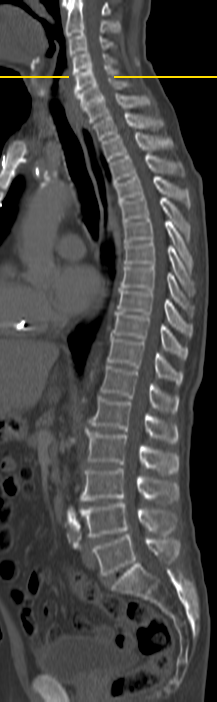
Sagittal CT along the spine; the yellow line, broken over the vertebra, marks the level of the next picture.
The line crosses the C5 vertebral body.
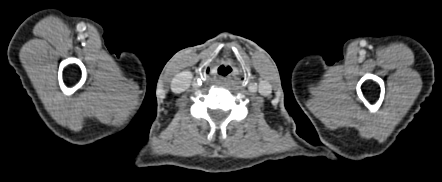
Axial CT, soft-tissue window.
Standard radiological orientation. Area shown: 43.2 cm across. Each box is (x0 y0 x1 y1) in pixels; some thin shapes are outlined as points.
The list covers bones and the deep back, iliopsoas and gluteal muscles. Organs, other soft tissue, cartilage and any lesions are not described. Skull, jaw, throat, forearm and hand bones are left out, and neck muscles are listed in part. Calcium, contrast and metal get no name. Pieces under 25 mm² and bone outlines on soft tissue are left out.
Labeled structures:
- C5: (191 89 247 139)
- Left humerus: (357 74 384 112)
- Right humerus: (58 58 85 95)